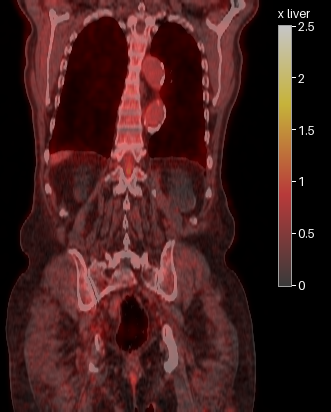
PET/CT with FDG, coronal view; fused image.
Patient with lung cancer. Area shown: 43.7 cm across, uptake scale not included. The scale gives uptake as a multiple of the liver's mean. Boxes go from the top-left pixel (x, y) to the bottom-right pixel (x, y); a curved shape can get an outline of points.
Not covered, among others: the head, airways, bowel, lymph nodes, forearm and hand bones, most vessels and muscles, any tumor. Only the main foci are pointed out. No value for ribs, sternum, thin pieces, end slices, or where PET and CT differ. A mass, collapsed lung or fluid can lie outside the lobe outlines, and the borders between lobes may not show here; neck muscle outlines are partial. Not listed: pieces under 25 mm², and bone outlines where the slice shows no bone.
The plane lies in the back part of the trunk.
Structures:
- Liver: (51, 153) to (69, 161)
- Left lower lobe: (149, 44) to (205, 164); mean uptake 0.3 times the liver's
- Right lower lobe: (50, 66) to (126, 155); mean uptake 0.3 times the liver's
- Left upper lobe: (153, 22) to (199, 55); mean uptake 0.3 times the liver's
- Right upper lobe: (68, 19) to (126, 71); mean uptake 0.3 times the liver's
- Aorta: (143, 56) to (163, 93) and (145, 97) to (164, 127); mean uptake 0.7 times the liver's
- Left deep back muscles: (130, 197) to (163, 246) and (146, 0) to (165, 15); mean uptake 0.3 times the liver's
- Right deep back muscles: (89, 194) to (120, 255) and (117, 0) to (136, 15); mean uptake 0.3 times the liver's
- Left gluteus maximus: (196, 293) to (234, 408); mean uptake 0.3 times the liver's
- Right gluteus maximus: (28, 297) to (75, 411); mean uptake 0.3 times the liver's
- Left gluteus medius: (174, 243) to (207, 305); mean uptake 0.4 times the liver's
- Right gluteus medius: (42, 253) to (74, 308); mean uptake 0.4 times the liver's
- Left ilium: (157, 240) to (177, 302); mean uptake 0.5 times the liver's
- Left hip bone: (162, 325) to (178, 374); mean uptake 0.2 times the liver's
- Right ilium: (68, 250) to (96, 311); mean uptake 0.6 times the liver's
- Right hip bone: (94, 334) to (100, 352)
- Right ischium: (89, 362) to (97, 374)
- Sacrum: (88, 259) to (136, 299) and (130, 259) to (157, 289); mean uptake 0.5 times the liver's
- Left scapula: outline (231, 0) (243, 0) (244, 5) (243, 8) (239, 9) (237, 15) (232, 16) (232, 18) (230, 19) (230, 24) (227, 25) (220, 37) (219, 49) (221, 53) (221, 65) (219, 75) (219, 93) (214, 105) (213, 100) (216, 96) (219, 86) (218, 72) (220, 65) (220, 56) (217, 49) (217, 34) (214, 33) (214, 31) (211, 30) (210, 27) (208, 27) (206, 22) (210, 22) (211, 25) (219, 25) (222, 19) (224, 19) (230, 11); mean uptake 0.4 times the liver's
- Right scapula: outline (50, 9) (54, 9) (57, 16) (64, 16) (65, 12) (68, 12) (68, 18) (65, 21) (61, 21) (54, 28) (48, 62) (49, 102) (47, 105) (47, 62) (51, 40); mean uptake 0.4 times the liver's
- Vertebrae (parts of 16 levels): (138, 3) to (144, 11) and outline (162, 9) (164, 15) (162, 18) (155, 18) (153, 24) (151, 21) (146, 21) (145, 18) (137, 18) (136, 21) (127, 21) (129, 16) (135, 15) (135, 12) (144, 12) (145, 16) (156, 16) (157, 12) (161, 12) and (127, 22) to (151, 43) and (129, 41) to (146, 55) and (129, 53) to (142, 68) and (127, 69) to (139, 80) and (124, 81) to (139, 96) and (119, 97) to (140, 111) and (117, 112) to (140, 127) and (115, 128) to (142, 146) and (115, 147) to (142, 161) and (105, 165) to (145, 193) and (113, 184) to (117, 193) and (137, 187) to (141, 196) and (152, 190) to (154, 196) and (123, 194) to (129, 208) and (123, 215) to (127, 227) and (123, 234) to (129, 246) and (113, 247) to (137, 258); mean uptake 0.8 times the liver's
- Right ribs: outline (103, 9) (108, 9) (108, 11) (111, 12) (111, 15) (100, 15) (99, 18) (92, 18) (91, 21) (87, 21) (86, 24) (83, 24) (88, 16) (93, 16) (94, 12) (102, 12) and (120, 22) to (126, 27) and (70, 34) to (76, 40) and (127, 34) to (129, 43) and (64, 47) to (70, 55) and (60, 62) to (66, 71) and (59, 78) to (63, 86) and (55, 97) to (58, 108) and (50, 119) to (54, 133) and (45, 150) to (48, 161) and (111, 150) to (114, 158) and (45, 184) to (50, 193) and (59, 209) to (66, 214)
- Left ribs: outline (169, 16) (178, 16) (178, 18) (183, 19) (184, 22) (188, 22) (188, 24) (191, 25) (192, 30) (190, 30) (189, 27) (184, 27) (183, 24) (178, 24) (177, 21) (169, 21) and (152, 25) to (156, 33) and (198, 44) to (203, 52) and (202, 59) to (207, 71) and (203, 78) to (208, 86) and (203, 94) to (208, 102) and (204, 109) to (208, 121) and (205, 131) to (208, 143) and (208, 156) to (211, 168) and (206, 187) to (211, 196) and (190, 218) to (196, 224)